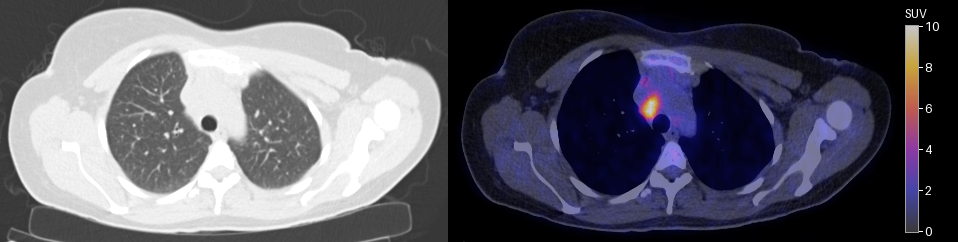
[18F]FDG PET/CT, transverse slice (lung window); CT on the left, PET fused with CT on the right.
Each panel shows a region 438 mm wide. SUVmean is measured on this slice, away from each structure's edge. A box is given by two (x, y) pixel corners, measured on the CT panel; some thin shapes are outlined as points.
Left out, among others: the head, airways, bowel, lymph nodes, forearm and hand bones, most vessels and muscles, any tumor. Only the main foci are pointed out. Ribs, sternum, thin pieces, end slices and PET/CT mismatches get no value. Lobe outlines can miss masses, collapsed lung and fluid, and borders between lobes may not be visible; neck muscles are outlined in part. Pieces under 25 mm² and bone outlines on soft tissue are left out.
The slice passes through the chest.
| Structure | Location | Uptake |
|---|---|---|
| left upper lobe | (227, 71)-(320, 188) | SUVmean 0.7 |
| right upper lobe | (106, 52)-(211, 193) | SUVmean 0.6 |
| aorta | (215, 91)-(242, 131) | SUVmean 1.7 |
| left deep back muscles | (224, 186)-(251, 210) | SUVmean 0.8 |
| right deep back muscles | (187, 189)-(214, 210) | SUVmean 1.0 |
| left humerus | (371, 99)-(401, 131) | SUVmean 1.0 |
| left scapula | outline (367, 118) (384, 134) (367, 145) (369, 161) (359, 176) (358, 188) (344, 194) (351, 175) (342, 171) (303, 203) (305, 189) (321, 184) (348, 158) | SUVmean 1.0 |
| right scapula | outline (63, 142) (77, 143) (80, 162) (86, 173) (115, 203) (127, 207) (126, 211) (110, 210) (107, 198) (83, 173) (77, 155) (62, 147) | - |
| sternum | (189, 50)-(240, 72) | - |
| vertebrae (parts of two levels) | (206, 142)-(232, 168) and (203, 174)-(212, 179) and outline (232, 177) (237, 177) (237, 181) (222, 194) (218, 213) (216, 213) (215, 191) (209, 185) (199, 184) (199, 180) (208, 179) (222, 183) and (189, 189)-(197, 195) | SUVmean 2.2 |
| right ribs | (126, 51)-(149, 71) and (99, 122)-(106, 150) and (119, 177)-(146, 196) and (159, 184)-(192, 201) | - |
| left ribs | (309, 102)-(320, 124) and (320, 145)-(328, 164) and (286, 179)-(309, 193) | - |
A focus of increased uptake lies in the chest, right of the midline, next to the right upper lobe, at (187, 91)-(209, 120); peak above SUV 10, the top of the scale.